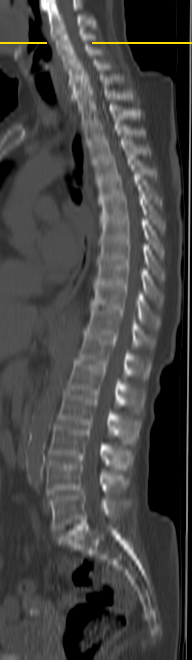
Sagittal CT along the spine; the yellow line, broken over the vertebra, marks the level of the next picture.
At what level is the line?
Level: C3.
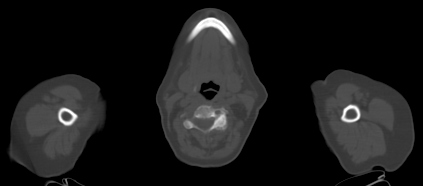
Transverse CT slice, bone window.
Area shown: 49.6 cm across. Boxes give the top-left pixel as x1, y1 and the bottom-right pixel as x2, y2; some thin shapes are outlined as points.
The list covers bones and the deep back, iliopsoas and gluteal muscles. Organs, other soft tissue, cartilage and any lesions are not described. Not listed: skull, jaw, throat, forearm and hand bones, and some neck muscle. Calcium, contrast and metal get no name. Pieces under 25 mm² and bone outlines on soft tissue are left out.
C3 vertebra: x1=194 y1=105 x2=227 y2=132 and x1=184 y1=122 x2=197 y2=128. Left humerus: x1=341 y1=104 x2=361 y2=122. Right humerus at x1=57 y1=107 x2=76 y2=125.